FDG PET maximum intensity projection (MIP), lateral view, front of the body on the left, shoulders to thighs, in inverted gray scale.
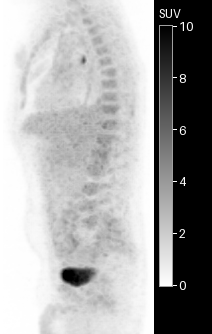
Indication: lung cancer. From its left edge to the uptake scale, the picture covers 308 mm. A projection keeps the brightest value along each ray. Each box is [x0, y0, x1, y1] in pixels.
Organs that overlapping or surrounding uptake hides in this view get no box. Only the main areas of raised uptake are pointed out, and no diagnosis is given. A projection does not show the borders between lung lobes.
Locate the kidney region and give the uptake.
At [80, 129, 117, 186]; peak SUV 4.7 in this picture.
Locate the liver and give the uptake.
At [20, 106, 122, 174]; projected value about SUV 2.7.
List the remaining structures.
Urinary bladder: [58, 264, 98, 289]; peak above SUV 10, the top of the scale
Focal uptake at the level of the chest, at [79, 54, 87, 64]: peak SUV 6.7 in this picture.